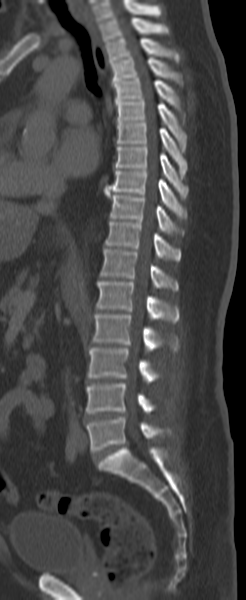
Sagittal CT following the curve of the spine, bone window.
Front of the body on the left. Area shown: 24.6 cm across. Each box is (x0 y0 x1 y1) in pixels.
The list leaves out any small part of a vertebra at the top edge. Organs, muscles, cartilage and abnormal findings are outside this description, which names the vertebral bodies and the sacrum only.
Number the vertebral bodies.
The vertebral bodies shown are:
- T1: (95 3 111 19)
- T2: (101 21 119 38)
- T3: (106 42 125 59)
- T4: (112 60 134 80)
- T5: (115 81 140 98)
- T6: (118 102 142 121)
- T7: (118 123 145 143)
- T8: (118 147 145 167)
- T9: (114 174 144 192)
- T10: (112 195 142 218)
- T11: (107 222 140 246)
- T12: (102 252 136 278)
- L1: (98 282 131 308)
- L2: (95 315 130 341)
- L3: (88 348 126 377)
- L4: (87 384 123 412)
- L5: (88 418 124 449)
- Sacrum and coccyx: (98 447 186 590)